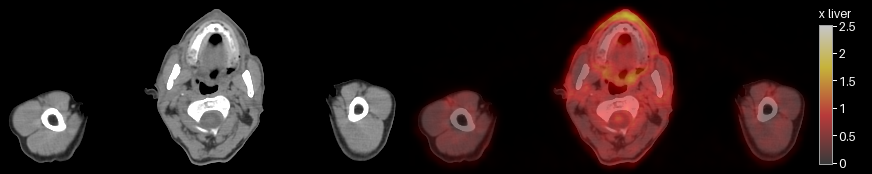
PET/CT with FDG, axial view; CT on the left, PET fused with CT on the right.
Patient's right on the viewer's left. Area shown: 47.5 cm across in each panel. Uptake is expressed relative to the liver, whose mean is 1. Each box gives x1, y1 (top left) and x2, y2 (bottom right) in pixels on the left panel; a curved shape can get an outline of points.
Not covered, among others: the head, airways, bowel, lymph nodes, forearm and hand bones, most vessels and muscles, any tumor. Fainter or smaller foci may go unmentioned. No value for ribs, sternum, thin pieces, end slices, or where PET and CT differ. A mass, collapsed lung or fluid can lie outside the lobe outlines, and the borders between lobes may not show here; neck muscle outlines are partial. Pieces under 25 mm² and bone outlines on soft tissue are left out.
Level of the upper cervical spine.
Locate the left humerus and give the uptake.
At x1=349 y1=97 x2=368 y2=120; mean uptake 0.2 times the liver's.
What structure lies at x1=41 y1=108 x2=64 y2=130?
Right humerus, mean uptake 0.2 times the liver's.
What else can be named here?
Cervical vertebrae (parts of two levels): x1=192 y1=96 x2=229 y2=120 and x1=188 y1=104 x2=193 y2=116; mean uptake 0.8 times the liver's
There is a focus of increased uptake at the level of the upper neck, over 4 cm in front of the spine, near the midline (peak uptake 1.8 times the liver's mean), at x1=201 y1=12 x2=232 y2=23.